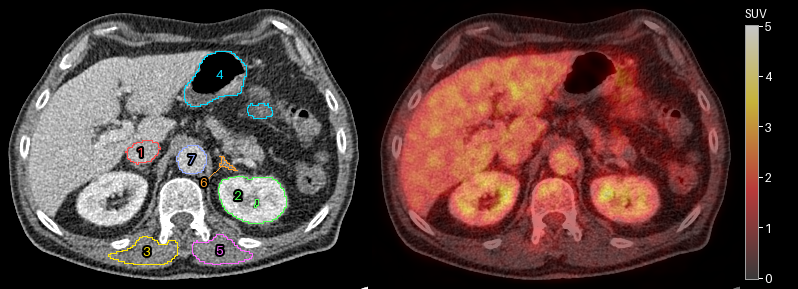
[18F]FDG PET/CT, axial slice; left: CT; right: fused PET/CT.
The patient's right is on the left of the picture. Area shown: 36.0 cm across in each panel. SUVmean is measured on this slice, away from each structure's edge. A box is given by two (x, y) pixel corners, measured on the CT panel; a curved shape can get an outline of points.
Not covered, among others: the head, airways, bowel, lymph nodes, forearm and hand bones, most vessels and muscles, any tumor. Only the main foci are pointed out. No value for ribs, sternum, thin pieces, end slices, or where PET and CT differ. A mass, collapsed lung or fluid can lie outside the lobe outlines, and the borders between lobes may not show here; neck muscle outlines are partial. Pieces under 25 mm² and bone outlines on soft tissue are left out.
Abdominal level.
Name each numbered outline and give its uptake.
1: IVC, mean SUV 2.2
2: left kidney, mean SUV 2.5
3: right paraspinal muscles, mean SUV 0.8
4: stomach with its contents, mean SUV 0.6
5: left paraspinal muscles, mean SUV 0.6
6: left adrenal
7: aorta, mean SUV 2.2
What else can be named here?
Right adrenal: (132, 163)-(146, 170)
Right kidney: (78, 171)-(147, 226); mean SUV 2.5
Liver: (28, 51)-(211, 216); mean SUV 2.2
Pancreas: outline (208, 120) (215, 120) (228, 137) (254, 140) (263, 150) (263, 159) (259, 161) (225, 149) (224, 139) (213, 133); mean SUV 1.1
Portal or splenic vein: (95, 120)-(132, 149) and (244, 159)-(255, 167) and (118, 87)-(127, 95); mean SUV 2.0
Vertebra: (159, 179)-(209, 243); mean SUV 2.0
Right ribs: (36, 91)-(47, 109) and (21, 137)-(27, 158) and (38, 211)-(61, 235) and (112, 239)-(129, 247)
Left ribs: (327, 91)-(337, 110) and (338, 130)-(344, 152) and (305, 208)-(326, 230) and (238, 239)-(258, 247)